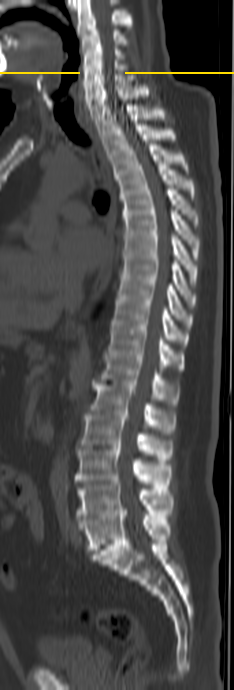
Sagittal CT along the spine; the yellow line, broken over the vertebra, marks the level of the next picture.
Level: C5.
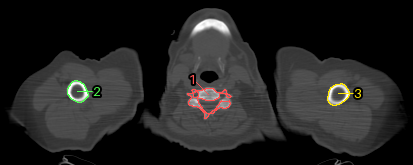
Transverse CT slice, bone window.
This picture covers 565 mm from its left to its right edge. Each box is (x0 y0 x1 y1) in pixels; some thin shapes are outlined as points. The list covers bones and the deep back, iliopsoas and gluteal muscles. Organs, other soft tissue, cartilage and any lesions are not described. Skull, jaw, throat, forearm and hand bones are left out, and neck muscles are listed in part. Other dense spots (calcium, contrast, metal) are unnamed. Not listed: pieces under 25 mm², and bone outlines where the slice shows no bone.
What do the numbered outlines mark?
1: C5
2: right humerus
3: left humerus
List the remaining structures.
Part of C6: (222 97 228 100)